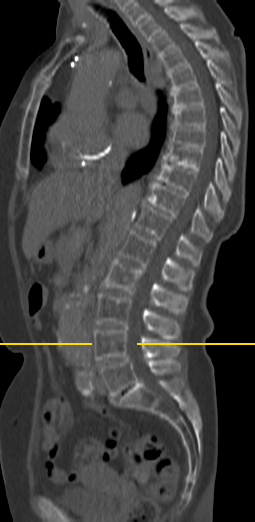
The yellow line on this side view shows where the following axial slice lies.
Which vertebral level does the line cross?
Level: L4.
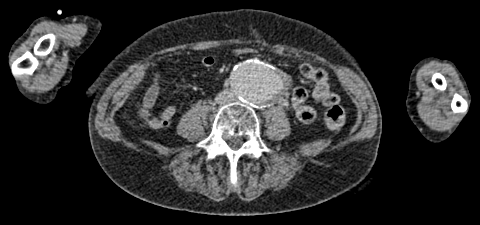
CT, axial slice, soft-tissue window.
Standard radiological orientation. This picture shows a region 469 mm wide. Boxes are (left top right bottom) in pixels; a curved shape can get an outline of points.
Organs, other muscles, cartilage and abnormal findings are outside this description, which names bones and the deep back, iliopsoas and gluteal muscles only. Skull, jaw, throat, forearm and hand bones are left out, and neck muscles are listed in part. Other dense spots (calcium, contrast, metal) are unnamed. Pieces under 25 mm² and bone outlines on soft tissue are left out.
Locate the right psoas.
At (178 103 209 139).
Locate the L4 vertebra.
Outline 232,103 246,104 254,110 258,136 269,149 262,151 260,156 242,153 235,163 235,183 230,176 227,154 219,151 214,157 209,157 209,152 198,146 212,133 219,109.
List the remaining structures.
Left psoas: (265 107 289 139)
Left deep back muscles: (241 155 295 197)
Right deep back muscles: (170 152 228 197)